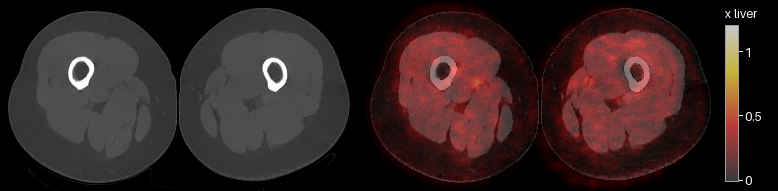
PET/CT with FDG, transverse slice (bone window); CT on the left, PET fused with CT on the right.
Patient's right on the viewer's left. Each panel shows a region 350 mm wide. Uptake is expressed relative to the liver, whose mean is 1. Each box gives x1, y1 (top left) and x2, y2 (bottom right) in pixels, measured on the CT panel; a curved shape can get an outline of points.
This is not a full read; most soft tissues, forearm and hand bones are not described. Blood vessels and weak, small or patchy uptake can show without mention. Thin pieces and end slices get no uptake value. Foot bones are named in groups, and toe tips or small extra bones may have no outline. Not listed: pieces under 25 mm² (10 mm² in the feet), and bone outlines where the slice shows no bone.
Thigh level.
[{"structure": "left femur", "location": "x1=262 y1=54 x2=288 y2=92", "uptake": "mean uptake 0.2 times the liver's"}, {"structure": "right femur", "location": "x1=68 y1=54 x2=95 y2=89", "uptake": "mean uptake 0.1 times the liver's"}]